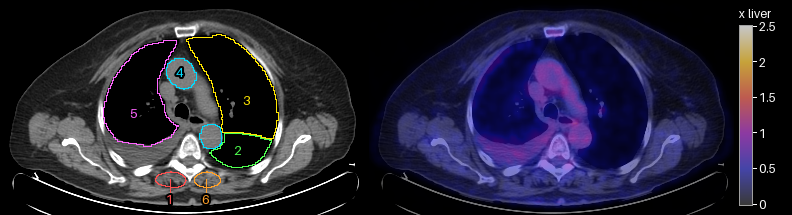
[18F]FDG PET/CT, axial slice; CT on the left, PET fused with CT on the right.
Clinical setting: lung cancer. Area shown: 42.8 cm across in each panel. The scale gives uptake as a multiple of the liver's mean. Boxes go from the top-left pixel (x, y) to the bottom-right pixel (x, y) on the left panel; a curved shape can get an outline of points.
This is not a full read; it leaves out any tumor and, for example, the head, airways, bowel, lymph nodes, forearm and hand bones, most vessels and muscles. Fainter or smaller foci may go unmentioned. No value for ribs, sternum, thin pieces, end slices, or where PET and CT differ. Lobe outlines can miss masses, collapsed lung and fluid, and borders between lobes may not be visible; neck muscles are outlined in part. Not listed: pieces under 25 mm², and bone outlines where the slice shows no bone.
Thoracic level.
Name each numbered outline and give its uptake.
1: right deep back muscles, mean uptake 0.4 times the liver's
2: left lower lobe, mean uptake 0.2 times the liver's
3: left upper lobe, mean uptake 0.2 times the liver's
4: aorta, mean uptake 0.8 times the liver's
5: right upper lobe, mean uptake 0.3 times the liver's
6: left deep back muscles, mean uptake 0.3 times the liver's
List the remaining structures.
Left scapula: outline (301, 135) (308, 135) (309, 138) (304, 142) (298, 143) (294, 147) (291, 157) (283, 165) (275, 168) (269, 174) (267, 179) (263, 181) (262, 180) (269, 171) (280, 165) (289, 157) (295, 141)
Right scapula: outline (68, 138) (73, 138) (76, 141) (80, 151) (86, 158) (101, 166) (112, 175) (121, 176) (124, 179) (110, 182) (108, 173) (82, 157) (75, 144) (69, 143) (64, 145) (62, 143) (64, 139)
Sternum: (175, 25) to (196, 36)
Vertebra: (179, 135) to (200, 158) and (173, 162) to (203, 179); mean uptake 0.7 times the liver's
Right ribs: (98, 103) to (103, 132) and (110, 151) to (125, 166) and (135, 166) to (151, 175)
Left ribs: (245, 45) to (272, 81) and (275, 119) to (281, 146) and (250, 159) to (268, 174)